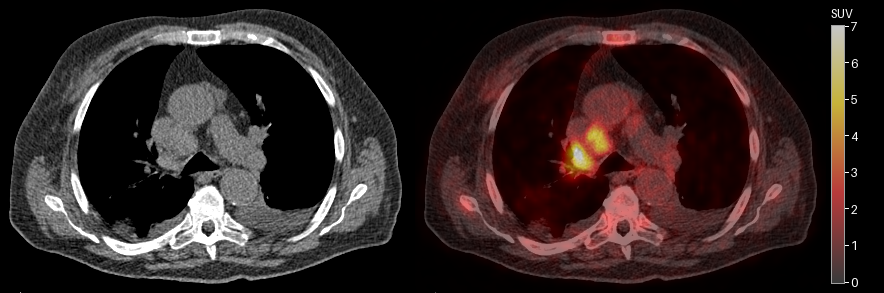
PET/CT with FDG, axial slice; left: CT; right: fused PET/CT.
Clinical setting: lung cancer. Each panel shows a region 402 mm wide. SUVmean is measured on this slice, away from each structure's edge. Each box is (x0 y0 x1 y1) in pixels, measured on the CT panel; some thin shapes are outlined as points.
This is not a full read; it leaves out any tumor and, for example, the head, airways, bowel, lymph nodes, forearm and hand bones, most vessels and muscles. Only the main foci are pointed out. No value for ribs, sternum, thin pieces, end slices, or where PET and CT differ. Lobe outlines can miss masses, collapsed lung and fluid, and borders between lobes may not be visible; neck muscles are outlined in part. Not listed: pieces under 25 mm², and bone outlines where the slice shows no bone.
The slice passes through the chest.
The left lower lobe is at (260 172 330 210), SUVmean about 0.5. Right lower lobe outline 187,178 193,191 183,207 170,218 152,222 145,236 138,237 133,231 135,227 121,219 121,222 116,219 109,227 101,216 131,211 154,199 166,199 182,189: SUVmean about 0.5. Left upper lobe, (198 45 333 176), SUVmean about 0.4. Right upper lobe, (78 46 186 214), SUVmean about 0.5. The aorta is at (169 88 214 125) and (220 168 257 205), SUVmean about 1.3. Pulmonary artery, (212 117 265 170), SUVmean about 1.2. Left deep back muscles (217 242 257 259): SUVmean about 0.5. Right deep back muscles, (164 243 205 262), SUVmean about 0.8. Left scapula at outline 359,184 363,184 366,187 365,191 345,207 343,217 339,222 327,231 322,232 324,228 340,217 342,208 347,203 352,191. The right scapula is at outline 46,196 59,198 69,220 86,233 96,236 98,241 79,232 70,224 63,212 51,208 45,201. Sternum: (186 31 219 44). Vertebrae (parts of two levels) (200 186 222 201) and outline 198,194 199,201 206,205 217,206 218,200 222,202 220,219 223,227 242,234 246,239 243,244 221,238 211,244 192,241 179,248 172,247 171,243 178,235 194,227 189,202 and (207 245 214 258): SUVmean about 1.3. The right ribs are at (74 83 97 131) and (72 174 86 213) and outline 187,215 191,221 189,228 180,230 170,243 162,247 126,254 115,250 104,239 127,245 149,242 177,227. The left ribs are at (272 43 288 51) and (311 69 334 105) and (335 131 343 162) and outline 331,189 334,189 333,199 319,224 302,238 289,241 311,227 315,214 and (224 214 243 231).
Focal uptake in the chest, right of the midline, at (154 143 175 169): peak over SUV 7, where the scale ends. There is a focus of increased uptake in the chest, right of the midline (peak SUV 5.2 in this picture), at (173 130 190 150).